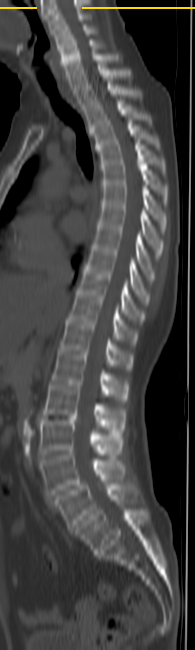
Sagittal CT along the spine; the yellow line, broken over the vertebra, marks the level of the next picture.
The line runs through the body of C2.
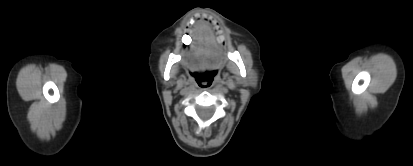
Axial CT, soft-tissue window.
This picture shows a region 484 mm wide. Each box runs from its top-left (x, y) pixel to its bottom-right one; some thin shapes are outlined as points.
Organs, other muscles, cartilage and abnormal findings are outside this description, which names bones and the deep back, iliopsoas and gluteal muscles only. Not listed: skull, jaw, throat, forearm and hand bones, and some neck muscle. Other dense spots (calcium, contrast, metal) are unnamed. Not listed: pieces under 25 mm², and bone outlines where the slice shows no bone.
| Structure | Location |
|---|---|
| C2 vertebra | (182, 92) to (226, 126) |
| left humerus | (352, 71) to (369, 93) |
| right humerus | (43, 81) to (59, 102) |